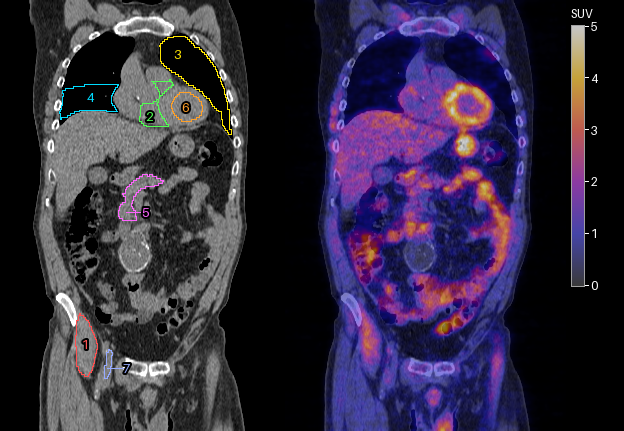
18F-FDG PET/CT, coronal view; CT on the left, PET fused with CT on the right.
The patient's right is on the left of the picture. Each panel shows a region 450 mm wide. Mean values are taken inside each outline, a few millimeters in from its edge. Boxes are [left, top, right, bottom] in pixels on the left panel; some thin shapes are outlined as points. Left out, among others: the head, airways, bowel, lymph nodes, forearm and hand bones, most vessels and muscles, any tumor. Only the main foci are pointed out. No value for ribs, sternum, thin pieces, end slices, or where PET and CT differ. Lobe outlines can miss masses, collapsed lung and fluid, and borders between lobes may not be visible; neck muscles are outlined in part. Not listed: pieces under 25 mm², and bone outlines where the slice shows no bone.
The plane lies in the middle of the trunk.
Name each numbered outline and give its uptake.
1: right iliopsoas, SUVmean 2.2
2: right ventricle, SUVmean 1.7, similar to the liver
3: left upper lobe, SUVmean 0.5, well below the liver
4: right middle lobe, SUVmean 0.5, well below the liver
5: pancreas, SUVmean 2.1, similar to the liver
6: left ventricle, SUVmean 2.3, above the liver
7: right external iliac or femoral vein, SUVmean 1.1, below the liver
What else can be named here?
Gallbladder: [87, 167, 105, 183]; SUVmean 1.2, below the liver
Liver: [53, 111, 168, 211]; SUVmean 1.9
Right lower lobe: [59, 118, 65, 123]
Right upper lobe: [63, 34, 133, 89]; SUVmean 0.5, well below the liver
Stomach: [169, 135, 194, 156] and [123, 163, 143, 177]; SUVmean 4.1, well above the liver
Myocardium: [158, 84, 208, 126]; SUVmean 3.8, well above the liver
Right atrium: [112, 82, 139, 121]; SUVmean 1.7, similar to the liver
Aorta: [120, 54, 154, 100] and [123, 236, 149, 269]; SUVmean 0.9, below the liver
Right femoral artery: [98, 365, 103, 379]
Right external iliac or femoral artery: [102, 341, 107, 357]
Portal and splenic vein: [109, 152, 115, 156]
Pulmonary artery: [145, 67, 169, 80]; SUVmean 1.1, below the liver
Right gluteus minimus: [63, 313, 66, 321]
Left pubic bone: [148, 362, 169, 376]; SUVmean 1.2
Right pubic bone: [122, 358, 146, 376]; SUVmean 1.4
Right ilium: [56, 292, 75, 325]; SUVmean 1.0
Sternum: [123, 17, 165, 35]
Right ribs: [115, 24, 118, 33] and [90, 32, 99, 40] and [73, 45, 80, 51] and [62, 58, 69, 66] and [57, 77, 63, 87] and [54, 101, 60, 110] and [52, 120, 58, 128] and [47, 139, 53, 151] and [48, 169, 55, 179] and [46, 199, 47, 205]
Left ribs: [189, 36, 198, 44] and [206, 52, 213, 61] and [219, 69, 225, 80] and [226, 92, 232, 102] and [230, 116, 236, 126] and [233, 137, 239, 147] and [232, 161, 237, 173]
There is increased uptake outside the named organs at [154, 322, 160, 329], [196, 184, 201, 194] and [186, 172, 189, 175] (brightest of these: peak SUV 4.5 in this picture).